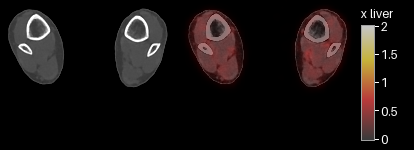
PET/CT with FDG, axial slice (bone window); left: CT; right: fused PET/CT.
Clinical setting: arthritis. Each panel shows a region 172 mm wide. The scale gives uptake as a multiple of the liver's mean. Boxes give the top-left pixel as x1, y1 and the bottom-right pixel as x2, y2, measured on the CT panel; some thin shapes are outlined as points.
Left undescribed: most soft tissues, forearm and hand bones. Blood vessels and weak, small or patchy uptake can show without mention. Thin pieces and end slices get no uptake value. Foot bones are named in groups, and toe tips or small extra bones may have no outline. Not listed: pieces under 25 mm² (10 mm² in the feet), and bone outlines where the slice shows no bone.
The slice passes through the lower legs.
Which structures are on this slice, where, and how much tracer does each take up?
The left fibula is at x1=147 y1=42 x2=160 y2=56. Right fibula: x1=19 y1=42 x2=32 y2=55. The left tibia is at x1=124 y1=14 x2=149 y2=43, mean uptake 0.1 times the liver's. The right tibia is at x1=25 y1=13 x2=49 y2=41, mean uptake 0.1 times the liver's.